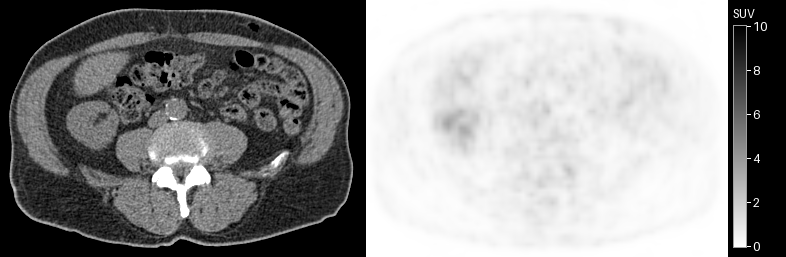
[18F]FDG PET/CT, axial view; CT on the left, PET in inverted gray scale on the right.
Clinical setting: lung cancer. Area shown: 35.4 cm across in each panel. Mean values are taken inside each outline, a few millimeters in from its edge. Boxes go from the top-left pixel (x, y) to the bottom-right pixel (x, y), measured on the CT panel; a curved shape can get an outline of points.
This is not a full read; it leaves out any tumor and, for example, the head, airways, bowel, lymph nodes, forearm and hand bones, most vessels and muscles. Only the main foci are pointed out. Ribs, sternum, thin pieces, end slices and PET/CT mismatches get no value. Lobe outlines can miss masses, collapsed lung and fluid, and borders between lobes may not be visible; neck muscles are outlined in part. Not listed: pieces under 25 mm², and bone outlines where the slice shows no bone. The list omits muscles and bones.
Level of the iliac crests.
Outlined structures:
Right kidney: (67, 101) to (117, 147); SUVmean 2.2
Liver: (73, 53) to (128, 94); SUVmean 1.4
Aorta: (166, 98) to (186, 118); SUVmean 1.5
Inferior vena cava: (149, 111) to (166, 126)